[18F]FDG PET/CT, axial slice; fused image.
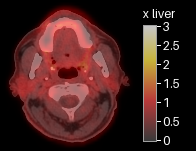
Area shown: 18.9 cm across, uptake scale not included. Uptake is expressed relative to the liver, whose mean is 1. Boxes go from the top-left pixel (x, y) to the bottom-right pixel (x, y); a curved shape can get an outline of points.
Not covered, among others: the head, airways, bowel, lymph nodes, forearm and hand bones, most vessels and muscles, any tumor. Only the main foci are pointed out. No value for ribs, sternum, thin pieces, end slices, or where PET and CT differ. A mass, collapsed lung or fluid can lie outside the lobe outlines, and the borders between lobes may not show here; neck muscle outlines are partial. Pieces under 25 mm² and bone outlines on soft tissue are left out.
Level of the upper cervical spine.
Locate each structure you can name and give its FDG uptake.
Cervical vertebra: (49, 82) to (88, 99) and (63, 107) to (77, 120); mean uptake 0.6 times the liver's